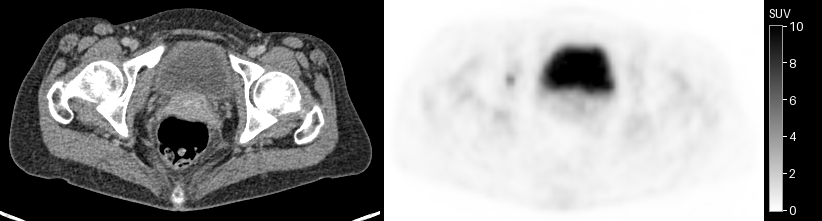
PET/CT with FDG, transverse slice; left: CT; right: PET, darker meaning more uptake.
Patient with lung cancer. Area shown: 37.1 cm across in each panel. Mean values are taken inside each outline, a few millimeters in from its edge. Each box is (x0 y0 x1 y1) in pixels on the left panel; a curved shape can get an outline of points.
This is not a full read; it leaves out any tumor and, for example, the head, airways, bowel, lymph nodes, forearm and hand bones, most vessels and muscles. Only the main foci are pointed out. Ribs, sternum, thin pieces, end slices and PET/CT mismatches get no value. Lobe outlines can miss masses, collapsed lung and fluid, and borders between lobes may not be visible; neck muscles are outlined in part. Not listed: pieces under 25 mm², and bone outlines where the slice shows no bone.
Pelvis.
Urinary bladder, (155 41 236 98), peak above SUV 10, the top of the scale. Left femoral artery at (258 44 265 52). Right femoral artery at (121 38 129 45). The left femoral vein is at (247 46 258 57). Right femoral vein: (129 40 138 49). Left gluteus maximus outline 326,135 334,138 331,148 325,156 309,165 267,169 212,191 199,189 199,181 206,175 250,150 299,149 322,140: SUVmean 0.6. Right gluteus maximus outline 44,121 114,144 154,175 157,188 150,191 108,169 58,156 47,146 42,135: SUVmean 0.6. Left iliopsoas, (261 47 294 68), SUVmean 0.6. The right iliopsoas is at (93 38 120 55), SUVmean 0.5. Left hip bone around the acetabulum outline 229,55 262,67 262,77 252,81 249,95 252,101 254,96 255,103 275,120 246,142 239,142 247,122 244,81 230,63: SUVmean 1.4. Right acetabulum, superior pubic ramus and ischium outline 158,46 165,46 160,60 154,66 143,66 135,75 125,110 126,135 119,134 98,111 98,106 126,91 129,80 124,63: SUVmean 1.4. Coccyx or lowest sacrum at (172 186 182 202). The left femur is at (253 71 300 116) and (295 107 323 142), SUVmean 0.7. The right femur is at (48 60 123 122), SUVmean 0.8.